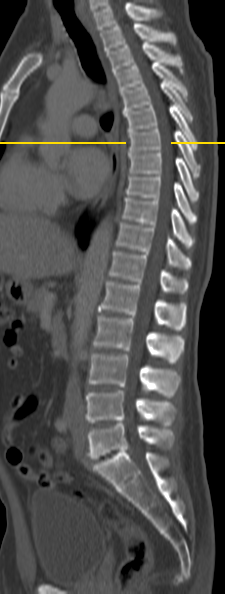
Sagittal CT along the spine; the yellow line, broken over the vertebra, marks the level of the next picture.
Level: T7.
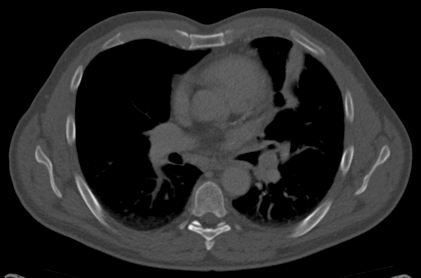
CT, axial slice, bone window.
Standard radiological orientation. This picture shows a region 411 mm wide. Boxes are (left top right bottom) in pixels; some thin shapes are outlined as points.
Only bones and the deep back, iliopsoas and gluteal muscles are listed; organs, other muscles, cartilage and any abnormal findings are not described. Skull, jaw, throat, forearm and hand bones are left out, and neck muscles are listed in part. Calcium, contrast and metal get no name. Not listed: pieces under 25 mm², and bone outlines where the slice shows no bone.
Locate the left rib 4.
At (296 34 324 53).
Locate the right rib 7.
Outline 77,176 92,192 109,227 100,222 91,212 77,187.
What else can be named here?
T7: (193 182 224 218) and (188 225 230 239)
Left rib 5: (345 92 352 121)
Left paraspinal muscles: (216 234 258 255)
Left rib 6: (341 146 352 175)
Sternum: (187 32 225 48)
Left scapula: outline 385,145 389,149 389,155 374,169 365,189 356,193
Right scapula: outline 38,146 51,163 53,179 60,196 54,192 51,186 47,168 35,157 35,150
Right rib 5: (71 66 81 90)
Right rib 8: (179 221 186 227)
Right rib 4: (102 34 121 48)
Right rib 6: (67 117 75 144)
Part of T6: (205 242 213 248)
Left rib 7: outline 327,202 330,204 326,212 307,232 288,236 319,206
Right paraspinal muscles: (162 233 203 255)